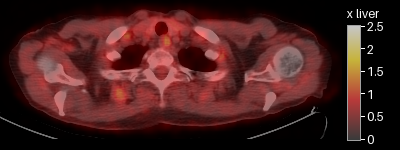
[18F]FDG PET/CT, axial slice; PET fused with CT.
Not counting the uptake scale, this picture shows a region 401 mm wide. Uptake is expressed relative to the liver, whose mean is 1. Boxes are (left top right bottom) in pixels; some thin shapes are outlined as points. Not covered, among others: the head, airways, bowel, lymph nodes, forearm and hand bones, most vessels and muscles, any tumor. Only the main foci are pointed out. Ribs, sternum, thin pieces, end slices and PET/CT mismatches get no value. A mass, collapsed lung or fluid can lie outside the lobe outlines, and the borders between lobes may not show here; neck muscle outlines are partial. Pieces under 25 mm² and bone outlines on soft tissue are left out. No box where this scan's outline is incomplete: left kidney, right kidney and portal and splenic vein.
Level of the thoracic inlet.
[{"structure": "left upper lobe", "location": "(180 48 211 70)"}, {"structure": "right upper lobe", "location": "(120 46 143 66)"}, {"structure": "left thyroid lobe", "location": "(160 19 177 35)"}, {"structure": "right thyroid lobe", "location": "(147 19 159 35)"}, {"structure": "left deep back muscles", "location": "(166 83 189 104)", "uptake": "mean uptake 0.5 times the liver's"}, {"structure": "right deep back muscles", "location": "(133 82 156 104)", "uptake": "mean uptake 0.6 times the liver's"}, {"structure": "left clavicle", "location": "(196 27 218 43)"}, {"structure": "right clavicle", "location": "(107 27 125 44)"}, {"structure": "left humerus", "location": "(271 46 302 80)", "uptake": "mean uptake 0.2 times the liver's"}, {"structure": "right humerus", "location": "(38 56 58 72)"}, {"structure": "left scapula", "location": "(245 63 279 82) and (264 92 275 109)", "uptake": "mean uptake 0.5 times the liver's"}, {"structure": "right scapula", "location": "outline 58,64 68,76 83,80 82,84 66,91 63,114 55,102 60,85 44,77 47,69", "uptake": "mean uptake 0.6 times the liver's"}, {"structure": "vertebrae (parts of two levels)", "location": "(147 49 173 66) and outline 171,68 185,75 188,81 170,82 162,92 162,106 160,90 154,83 149,80 138,83 132,81 137,74 145,70 150,70 161,81 167,77", "uptake": "mean uptake 0.7 times the liver's"}, {"structure": "right ribs", "location": "(107 51 120 60) and (102 70 138 79)"}, {"structure": "left ribs", "location": "(205 50 217 59) and outline 178,65 194,71 191,74 195,77 198,76 196,71 201,73 220,71 223,74 219,79 215,80 208,80 202,77 194,78 181,70"}]